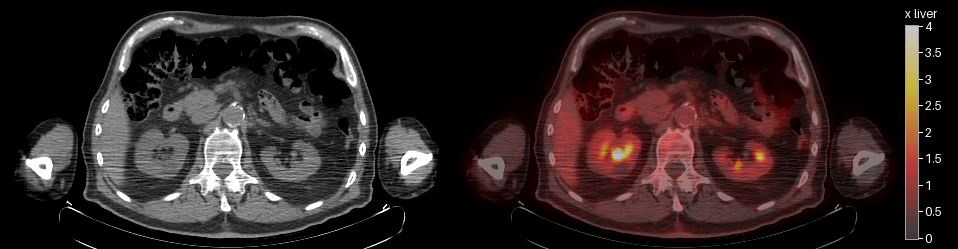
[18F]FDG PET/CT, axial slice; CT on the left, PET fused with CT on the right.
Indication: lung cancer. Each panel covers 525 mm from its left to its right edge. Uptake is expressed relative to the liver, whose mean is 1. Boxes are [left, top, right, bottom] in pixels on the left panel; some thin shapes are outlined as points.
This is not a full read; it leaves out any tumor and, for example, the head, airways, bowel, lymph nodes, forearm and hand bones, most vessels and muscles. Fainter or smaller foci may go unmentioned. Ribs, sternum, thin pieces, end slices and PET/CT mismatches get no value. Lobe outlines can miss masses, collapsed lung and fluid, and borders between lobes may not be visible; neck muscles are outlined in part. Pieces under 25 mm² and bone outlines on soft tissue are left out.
Abdomen.
Left adrenal gland at [257, 119, 269, 125]. Left kidney, [261, 140, 320, 181], mean uptake 1.2 times the liver's. The right kidney is at [135, 129, 188, 177], mean uptake 1.3 times the liver's. Liver, [102, 91, 129, 183], here 1.0 times the whole liver's mean. The pancreas is at [180, 88, 216, 113], mean uptake 0.8 times the liver's. Aorta [222, 104, 244, 125]: mean uptake 0.8 times the liver's. Inferior vena cava, [191, 106, 216, 123], mean uptake 0.8 times the liver's. Left deep back muscles [232, 189, 293, 221]: mean uptake 0.3 times the liver's. The right deep back muscles are at [148, 192, 217, 220], mean uptake 0.4 times the liver's. The right psoas is at [196, 157, 200, 165]. Left humerus [401, 151, 431, 174]: mean uptake 0.2 times the liver's. Right humerus, [26, 156, 51, 178], mean uptake 0.1 times the liver's. Vertebrae (parts of two levels) [190, 130, 256, 194] and [210, 182, 216, 189] and [227, 182, 235, 190] and [221, 195, 229, 210]: mean uptake 0.9 times the liver's. Right ribs at [119, 62, 122, 70] and [102, 101, 108, 112] and [96, 124, 100, 135] and [97, 153, 102, 164] and [117, 192, 129, 201] and [164, 193, 179, 200]. Left ribs at [348, 69, 356, 85] and [360, 112, 364, 124] and [360, 144, 364, 155] and [346, 172, 355, 186] and [265, 192, 279, 200] and [306, 202, 321, 209].
On PET there is increased uptake at [283, 161, 289, 168] and [304, 152, 311, 160], in or next to the left kidney (highest among them: peak uptake 3.4 times the liver's mean). Increased uptake in or close to the right kidney lies at [149, 143, 155, 155] and [159, 144, 180, 161]; highest among them: peak above 4 times the liver's mean, the top of the scale.